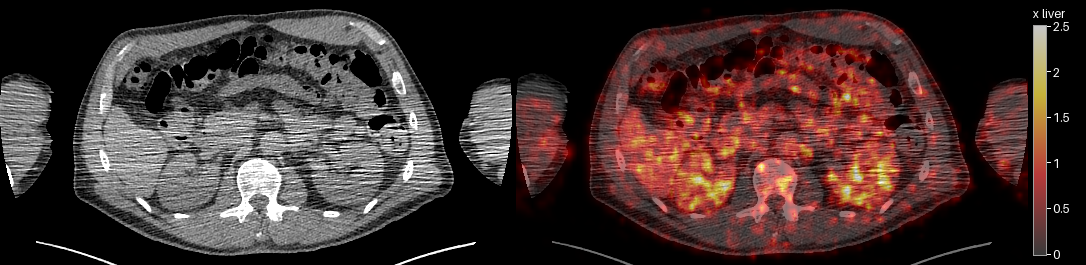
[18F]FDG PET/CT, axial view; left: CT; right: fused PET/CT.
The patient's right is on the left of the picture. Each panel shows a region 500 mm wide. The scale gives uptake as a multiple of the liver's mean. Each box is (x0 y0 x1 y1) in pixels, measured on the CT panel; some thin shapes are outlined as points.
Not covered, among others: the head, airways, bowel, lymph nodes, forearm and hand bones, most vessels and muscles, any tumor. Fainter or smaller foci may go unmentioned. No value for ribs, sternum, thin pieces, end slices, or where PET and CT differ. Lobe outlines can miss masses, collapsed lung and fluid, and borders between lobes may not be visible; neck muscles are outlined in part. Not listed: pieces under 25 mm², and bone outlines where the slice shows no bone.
Abdominal level.
| Structure | Location | Uptake |
|---|---|---|
| left kidney | (312 143 383 205) | mean uptake 1.2 times the liver's |
| right kidney | (158 154 218 210) | mean uptake 1.3 times the liver's |
| liver | (104 105 168 197) | here 0.9 times the whole liver's mean |
| pancreas | (206 106 252 131) | mean uptake 0.7 times the liver's |
| aorta | (259 132 283 154) | mean uptake 0.8 times the liver's |
| inferior vena cava | (221 132 244 147) | mean uptake 0.7 times the liver's |
| left deep back muscles | (268 212 345 242) | mean uptake 0.2 times the liver's |
| right deep back muscles | (178 220 254 245) | mean uptake 0.2 times the liver's |
| left psoas | (283 170 303 200) | mean uptake 0.3 times the liver's |
| right psoas | (218 176 236 203) | mean uptake 0.1 times the liver's |
| vertebra | (221 159 296 222) | mean uptake 0.8 times the liver's |
| right ribs | (100 95 103 109) and (100 150 108 169) and (138 198 150 211) and (175 213 187 217) | - |
| left ribs | (392 73 405 92) and (409 113 416 128) and (403 161 413 180) and (365 200 376 212) and (323 212 339 215) | - |
On PET there is increased uptake at (327 186 333 195), (337 166 345 180) and (363 177 369 184), in or next to the left kidney (brightest of these: peak above 2.5 times the liver's mean, the top of the scale). Increased uptake in or close to the right kidney lies at (178 177 186 182) and (205 183 212 190); highest among them: peak above 2.5 times the liver's mean, the top of the scale.